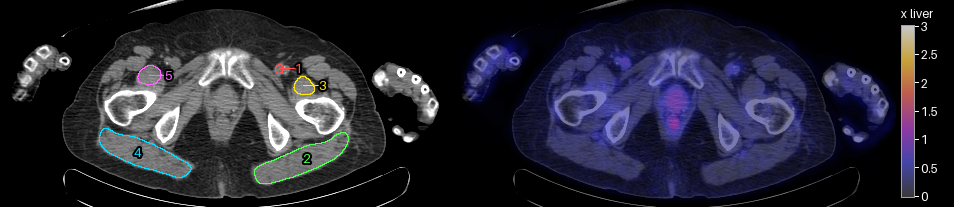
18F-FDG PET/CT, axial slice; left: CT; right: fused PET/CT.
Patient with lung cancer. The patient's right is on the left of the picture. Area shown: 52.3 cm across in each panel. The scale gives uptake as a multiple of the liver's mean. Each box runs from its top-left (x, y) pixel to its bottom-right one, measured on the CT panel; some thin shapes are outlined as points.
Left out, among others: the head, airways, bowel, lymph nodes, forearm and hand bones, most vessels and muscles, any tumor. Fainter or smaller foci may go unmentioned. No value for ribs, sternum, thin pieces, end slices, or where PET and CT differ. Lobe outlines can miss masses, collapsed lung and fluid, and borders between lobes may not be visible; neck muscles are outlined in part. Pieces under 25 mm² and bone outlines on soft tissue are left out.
Pelvis.
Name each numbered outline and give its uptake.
1: left femoral vein
2: left gluteus maximus, about 0.3 x liver
3: left iliopsoas muscle, about 0.3 x liver
4: right gluteus maximus, about 0.3 x liver
5: right iliopsoas muscle, about 0.4 x liver
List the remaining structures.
Left femoral artery: (284, 66) to (289, 72)
Right femoral artery: (164, 57) to (170, 63)
Right femoral vein: (170, 58) to (179, 67)
Left pubis: (228, 51) to (253, 88); about 0.4 x liver
Left ischium: (268, 115) to (288, 150); about 0.3 x liver
Right pubis: (198, 51) to (225, 86); about 0.5 x liver
Right ischium: (155, 107) to (178, 142); about 0.4 x liver
Left femur: (295, 97) to (343, 133); about 0.3 x liver
Right femur: (105, 90) to (156, 125); about 0.3 x liver